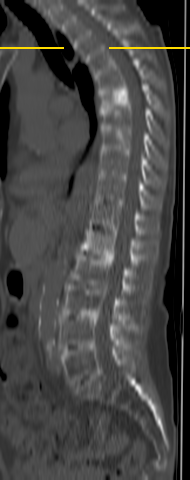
The yellow line on this side view shows where the following axial slice lies.
Level: T4.
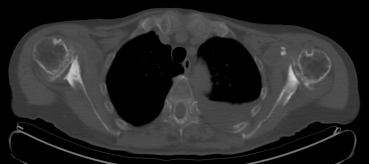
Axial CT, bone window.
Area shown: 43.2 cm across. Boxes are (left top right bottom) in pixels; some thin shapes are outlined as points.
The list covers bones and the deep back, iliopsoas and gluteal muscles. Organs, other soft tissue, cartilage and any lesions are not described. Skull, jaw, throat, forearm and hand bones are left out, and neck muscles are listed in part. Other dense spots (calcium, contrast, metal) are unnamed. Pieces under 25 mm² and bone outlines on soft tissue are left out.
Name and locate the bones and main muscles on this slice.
Labeled structures:
T4 vertebra: (169 77 193 103)
Part of T5: outline 172,102 176,102 174,115 178,119 185,115 186,104 188,104 199,123 185,124 180,132 176,122 164,121
Left 1st rib: (222 31 234 37)
Left 2nd rib: (254 58 262 71)
Left 3rd rib: (260 88 266 99)
Left 4th rib: (251 106 259 115)
Left 5th rib: (226 123 245 132) and (190 102 201 114)
Right 3rd rib: (101 84 106 94)
Right 4th rib: (106 103 113 112)
Right 5th rib: (118 120 128 129) and (163 102 170 112)
Sternum: (191 15 201 26)
Left clavicle: (196 20 208 35)
Right clavicle: (152 14 171 32)
Left humerus: (292 49 330 88)
Right humerus: (32 37 73 79)
Left scapula: outline 290,63 292,64 294,72 301,84 295,89 284,104 279,103 275,106 272,112 259,125 258,129 254,133 249,137 244,137 242,135 243,131 248,132 252,130 272,110 285,84 287,70
Right scapula: outline 74,52 78,57 81,79 91,104 102,120 112,129 118,129 118,133 113,133 105,127 91,106 81,86 78,83 72,85 62,77 72,60
Left deep back muscles: (184 124 206 139)
Right deep back muscles: (154 123 177 139)